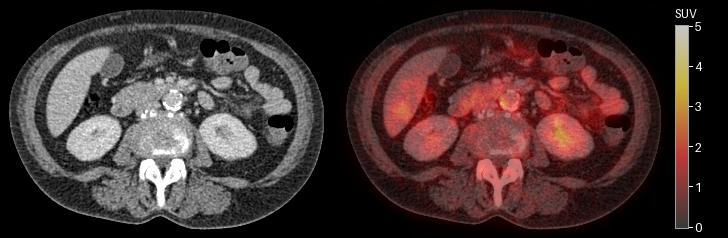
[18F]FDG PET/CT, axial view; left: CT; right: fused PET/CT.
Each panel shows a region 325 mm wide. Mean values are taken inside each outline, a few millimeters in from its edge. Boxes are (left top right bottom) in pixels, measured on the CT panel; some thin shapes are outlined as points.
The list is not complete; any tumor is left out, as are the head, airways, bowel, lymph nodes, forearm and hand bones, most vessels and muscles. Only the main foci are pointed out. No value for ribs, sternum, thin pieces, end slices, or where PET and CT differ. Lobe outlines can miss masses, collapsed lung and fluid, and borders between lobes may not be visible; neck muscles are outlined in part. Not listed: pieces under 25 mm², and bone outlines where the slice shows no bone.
Abdominal level.
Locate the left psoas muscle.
At (195 136 209 166).
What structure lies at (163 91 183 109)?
Aorta, mean SUV 1.7.
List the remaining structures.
Right paraspinal muscles: (95 176 152 215); mean SUV 0.6
Gallbladder: (101 54 123 75); mean SUV 0.5
Liver: (46 47 109 135); mean SUV 1.3
Left kidney: (200 113 256 158); mean SUV 1.8
IVC: (137 102 156 112)
Vertebrae (parts of two levels): (139 159 152 178) and (171 159 186 177) and outline 151,165 158,170 161,181 171,167 180,172 178,180 171,181 163,188 161,204 156,198 158,187 145,177; mean SUV 1.4
Right kidney: (67 116 120 160)
Left paraspinal muscles: (169 176 226 215); mean SUV 0.6
Right psoas muscle: (113 131 131 163); mean SUV 0.7
Pancreas: (132 82 149 90)